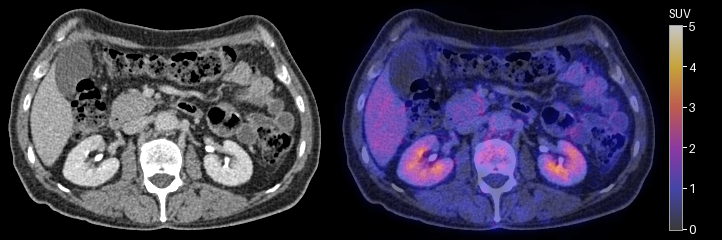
18F-FDG PET/CT, axial slice; CT on the left, PET fused with CT on the right.
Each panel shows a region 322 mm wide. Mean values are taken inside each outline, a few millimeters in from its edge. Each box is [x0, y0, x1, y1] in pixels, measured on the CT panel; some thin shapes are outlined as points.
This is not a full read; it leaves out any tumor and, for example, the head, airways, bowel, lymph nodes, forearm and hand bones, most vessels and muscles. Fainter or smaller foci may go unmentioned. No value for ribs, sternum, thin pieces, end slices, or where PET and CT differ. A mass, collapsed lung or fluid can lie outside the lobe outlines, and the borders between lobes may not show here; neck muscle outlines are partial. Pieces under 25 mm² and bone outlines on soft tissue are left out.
Abdomen.
Structures:
- Gallbladder: [54, 43, 92, 96]; SUVmean 0.5
- Left kidney: [204, 140, 252, 185]; SUVmean 2.1
- Right kidney: [64, 136, 118, 185]; SUVmean 2.2
- Liver: [30, 65, 73, 165]; SUVmean 1.6
- Pancreas: [113, 91, 153, 119]; SUVmean 1.2
- Aorta: [154, 111, 176, 130]; SUVmean 1.2
- Inferior vena cava: [124, 117, 146, 133]; SUVmean 1.0
- Left deep back muscles: [168, 190, 238, 221]; SUVmean 0.7
- Right deep back muscles: [85, 193, 158, 221]; SUVmean 0.9
- Left psoas: [185, 146, 200, 178]; SUVmean 0.5
- Right psoas: [122, 148, 135, 179]; SUVmean 0.8
- Vertebra: [141, 139, 181, 219]; SUVmean 1.7
- Right ribs: [34, 66, 41, 76] and [24, 94, 30, 109] and [28, 146, 33, 161] and [57, 183, 67, 190]
- Left ribs: [279, 66, 289, 82] and [296, 96, 303, 110] and [301, 142, 304, 155] and [267, 185, 278, 192]